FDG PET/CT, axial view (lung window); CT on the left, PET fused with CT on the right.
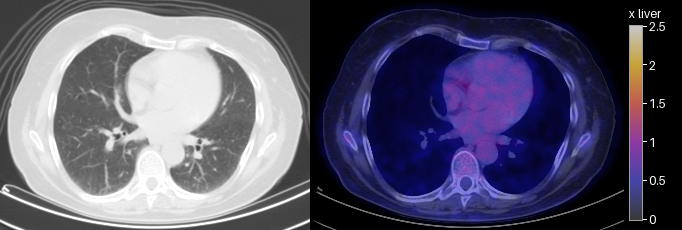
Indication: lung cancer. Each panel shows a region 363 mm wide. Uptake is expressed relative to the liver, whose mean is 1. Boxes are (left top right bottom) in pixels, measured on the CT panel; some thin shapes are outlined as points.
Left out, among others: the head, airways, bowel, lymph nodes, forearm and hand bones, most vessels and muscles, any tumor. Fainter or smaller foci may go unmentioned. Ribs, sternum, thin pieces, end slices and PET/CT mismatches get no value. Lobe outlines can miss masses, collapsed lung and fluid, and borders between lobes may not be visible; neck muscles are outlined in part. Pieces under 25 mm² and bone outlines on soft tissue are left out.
The slice passes through the chest.
| Structure | Location | Uptake |
|---|---|---|
| lower lobe of the left lung | (171 121 253 193) | about 0.3 x liver |
| lower lobe of the right lung | (54 108 148 195) | about 0.3 x liver |
| middle lobe of the right lung | (57 35 153 120) | about 0.2 x liver |
| upper lobe of the left lung | (196 48 255 131) | about 0.3 x liver |
| heart muscle | (177 65 218 116) | - |
| left atrium | (140 104 194 137) | about 0.7 x liver |
| right atrium | (127 69 149 108) | about 0.7 x liver |
| left ventricle | (194 78 207 99) and (175 89 191 106) | - |
| right ventricle | (146 53 199 84) | about 0.7 x liver |
| aorta | (162 141 184 164) and (154 84 172 106) | about 0.7 x liver |
| left paraspinal muscles | (154 196 190 209) | about 0.3 x liver |
| right paraspinal muscles | (118 196 146 210) | about 0.3 x liver |
| left scapula | (258 134 276 156) | - |
| right scapula | (30 131 43 150) | - |
| sternum | (145 36 176 49) | - |
| vertebrae (parts of two levels) | (125 151 172 199) and (147 196 155 204) | about 0.7 x liver |
| right ribs | (61 49 76 70) and (48 94 55 117) and (49 137 59 168) and outline 135,176 136,182 117,200 93,201 83,197 85,195 107,196 114,194 128,186 | - |
| left ribs | (250 75 260 90) and (256 105 262 124) and (239 141 253 173) and outline 166,177 178,188 186,192 207,196 198,199 179,196 167,184 | - |